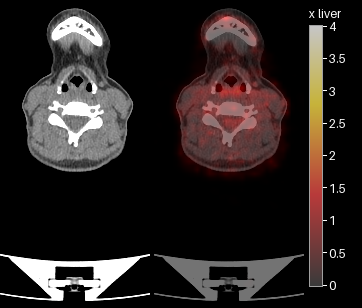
[18F]FDG PET/CT, axial slice; left: CT; right: fused PET/CT.
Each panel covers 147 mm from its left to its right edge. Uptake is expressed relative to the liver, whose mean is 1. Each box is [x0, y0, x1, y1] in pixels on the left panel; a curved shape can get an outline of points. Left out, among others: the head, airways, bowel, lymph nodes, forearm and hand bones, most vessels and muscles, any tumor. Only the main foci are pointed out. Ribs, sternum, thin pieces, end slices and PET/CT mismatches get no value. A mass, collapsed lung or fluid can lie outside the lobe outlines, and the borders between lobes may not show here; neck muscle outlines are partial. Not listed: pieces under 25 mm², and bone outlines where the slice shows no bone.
Level of the middle cervical spine.
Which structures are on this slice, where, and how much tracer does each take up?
[{"structure": "cervical vertebrae (parts of two levels)", "location": "[49, 101, 101, 115] and [49, 113, 61, 121] and [50, 121, 65, 126] and [69, 121, 101, 146]"}]
Focal uptake at the level of the middle of the neck, near the midline, in front of the spine, at [78, 88, 87, 93]: up to 1.6 x liver.